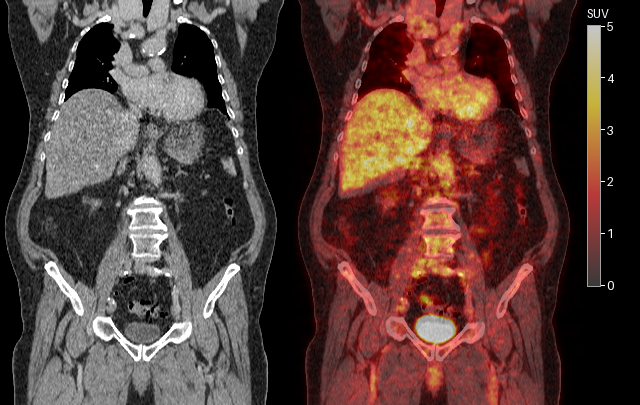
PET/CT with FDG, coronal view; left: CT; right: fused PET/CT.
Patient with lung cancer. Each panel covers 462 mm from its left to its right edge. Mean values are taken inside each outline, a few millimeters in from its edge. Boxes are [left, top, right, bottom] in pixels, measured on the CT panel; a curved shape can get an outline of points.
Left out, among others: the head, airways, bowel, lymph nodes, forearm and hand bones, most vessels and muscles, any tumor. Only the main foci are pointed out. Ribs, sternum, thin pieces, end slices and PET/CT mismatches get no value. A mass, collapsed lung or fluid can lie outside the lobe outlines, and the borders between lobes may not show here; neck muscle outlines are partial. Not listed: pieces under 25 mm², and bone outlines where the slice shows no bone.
The plane lies in the middle of the trunk.
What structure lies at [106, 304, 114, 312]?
Right iliac vein.
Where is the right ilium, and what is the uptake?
Outline 49,261 55,262 62,278 78,296 83,309 82,314 76,312 70,298 61,290 56,279 49,275 45,269 44,264; SUVmean 1.6.
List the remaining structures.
Pulmonary artery: [124, 58, 163, 74]; SUVmean 1.8, below the liver
Left clavicle: [174, 0, 181, 3]
Right gluteus minimus: [49, 279, 61, 305]
Right upper lobe: [73, 22, 119, 70]; SUVmean 0.8, well below the liver
Aorta: [142, 157, 161, 185] and [142, 36, 165, 53]; SUVmean 2.5, below the liver
Left ribs: [179, 17, 190, 23] and [200, 26, 208, 33] and [211, 39, 217, 48] and [214, 56, 219, 66] and [218, 75, 223, 83] and [222, 90, 228, 100] and [227, 107, 233, 119] and [232, 127, 237, 136] and [238, 146, 242, 153]
Right ribs: [97, 15, 109, 23] and [81, 28, 88, 35] and [71, 43, 77, 51] and [68, 62, 72, 70] and [62, 79, 67, 87] and [59, 94, 64, 104] and [52, 111, 58, 121] and [44, 131, 49, 141] and [40, 152, 43, 160]
Left upper lobe: [171, 24, 226, 113]; SUVmean 0.6, well below the liver
Left gluteus minimus: [219, 281, 236, 312]; SUVmean 1.1
Left iliopsoas: outline 166,217 168,217 168,222 175,232 180,248 184,253 193,289 198,289 205,285 220,268 226,266 221,282 205,298 201,309 203,318 217,332 217,351 210,359 205,357 197,342 192,322 187,320 181,312 179,292 167,265 169,227 164,220; SUVmean 1.1
Left ilium: outline 232,262 237,264 238,269 229,277 223,290 215,298 209,316 204,318 203,309 205,304 211,292 223,280 224,274; SUVmean 1.6
Right kidney: [93, 201, 98, 205]
Left ventricle: [160, 84, 194, 113]; SUVmean 3.2, similar to the liver
Right common iliac vein: [122, 257, 131, 269]
Spleen: [223, 159, 235, 175]
Right lower lobe: [103, 88, 114, 93] and [65, 96, 69, 98]
Right iliac artery: [119, 270, 126, 275] and [108, 296, 113, 303]
Myocardium: outline 170,77 192,79 201,88 204,102 201,111 195,117 185,121 167,121 160,115 160,112 179,114 180,112 189,111 195,102 194,92 186,85 169,83; SUVmean 2.2, below the liver
Left thyroid lobe: [152, 0, 165, 20]; SUVmean 1.8, below the liver
Vertebrae (parts of three levels): [134, 197, 156, 203] and [127, 208, 166, 230] and [130, 234, 166, 256]; SUVmean 2.5
Stomach: [159, 122, 202, 164]; SUVmean 1.2, well below the liver
Left adrenal gland: [175, 165, 185, 177]
Right middle lobe: [66, 69, 116, 95]; SUVmean 0.7, well below the liver
Left pubic bone: outline 185,321 189,321 191,327 189,335 184,340 180,342 169,340 154,352 149,361 143,359 144,345 146,347 157,341 169,331 174,322; SUVmean 1.7
Left gluteus medius: [237, 296, 241, 306]
Inferior vena cava: [120, 105, 141, 155] and [124, 187, 127, 192]; SUVmean 2.7, similar to the liver
Right hip bone: outline 95,317 109,317 119,333 127,341 139,347 139,359 134,361 134,358 125,350 117,338 104,340 96,335 92,325; SUVmean 1.6
Left atrium: [124, 75, 166, 110]; SUVmean 2.5, below the liver
Left external iliac or femoral vein: [171, 306, 179, 320]
Right adrenal gland: [115, 157, 126, 175]
Right thyroid lobe: [134, 0, 141, 18] and [147, 7, 151, 21]; SUVmean 1.3, below the liver
Right iliopsoas: outline 120,227 124,231 125,239 117,275 114,277 105,296 102,312 85,321 83,316 84,306 79,296 65,280 62,272 93,289 100,271 101,262 and [65, 334, 85, 357]; SUVmean 1.2
Left iliac artery: [147, 266, 171, 275] and [171, 287, 180, 310]; SUVmean 2.7, similar to the liver
Liver: [44, 88, 124, 198] and [132, 129, 137, 147]; SUVmean 3.0
Left common iliac vein: [134, 262, 147, 273]; SUVmean 2.5, below the liver
Portal and splenic vein: [204, 174, 209, 179]
Urinary bladder: [125, 322, 159, 342]; peak above SUV 5, the top of the scale